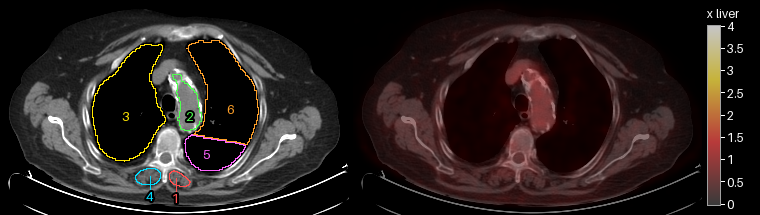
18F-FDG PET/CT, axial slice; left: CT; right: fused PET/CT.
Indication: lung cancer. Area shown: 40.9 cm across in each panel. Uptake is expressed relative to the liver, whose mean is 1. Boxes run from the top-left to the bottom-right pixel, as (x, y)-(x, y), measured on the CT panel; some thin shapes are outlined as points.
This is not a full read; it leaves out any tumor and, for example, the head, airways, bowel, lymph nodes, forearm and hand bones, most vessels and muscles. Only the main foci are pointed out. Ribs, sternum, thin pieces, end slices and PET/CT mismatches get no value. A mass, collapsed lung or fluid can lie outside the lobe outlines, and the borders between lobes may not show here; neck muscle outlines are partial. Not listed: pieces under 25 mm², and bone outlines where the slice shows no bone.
Chest.
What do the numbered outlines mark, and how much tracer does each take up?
1: left deep back muscles, mean uptake 0.3 times the liver's
2: aorta, mean uptake 0.7 times the liver's
3: right upper lobe, mean uptake 0.2 times the liver's
4: right deep back muscles, mean uptake 0.5 times the liver's
5: left lower lobe, mean uptake 0.2 times the liver's
6: left upper lobe, mean uptake 0.2 times the liver's
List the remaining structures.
Left scapula: outline (286, 134) (295, 136) (294, 138) (283, 139) (277, 150) (270, 157) (262, 160) (251, 169) (251, 176) (249, 178) (235, 179) (257, 162) (270, 155) (276, 149) (281, 137)
Right scapula: outline (49, 116) (57, 117) (61, 120) (66, 139) (80, 152) (88, 163) (99, 168) (99, 171) (84, 168) (84, 159) (66, 142) (62, 135) (61, 126) (58, 123) (51, 122) (48, 118)
Sternum: (171, 26)-(194, 40)
Vertebrae (parts of two levels): (161, 129)-(179, 146) and outline (160, 135) (177, 148) (175, 157) (187, 169) (187, 173) (176, 168) (161, 170) (146, 164) (156, 155) and (162, 171)-(167, 181)
Right ribs: (111, 53)-(125, 69) and (87, 84)-(94, 100) and (83, 109)-(89, 128) and (88, 142)-(99, 160)
Left ribs: (228, 45)-(239, 61) and (254, 77)-(261, 89) and (260, 102)-(265, 123) and outline (246, 151) (249, 153) (238, 168) (225, 176) (213, 176) (220, 175) (234, 164)